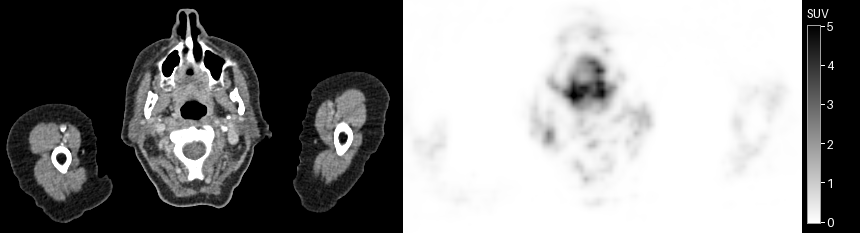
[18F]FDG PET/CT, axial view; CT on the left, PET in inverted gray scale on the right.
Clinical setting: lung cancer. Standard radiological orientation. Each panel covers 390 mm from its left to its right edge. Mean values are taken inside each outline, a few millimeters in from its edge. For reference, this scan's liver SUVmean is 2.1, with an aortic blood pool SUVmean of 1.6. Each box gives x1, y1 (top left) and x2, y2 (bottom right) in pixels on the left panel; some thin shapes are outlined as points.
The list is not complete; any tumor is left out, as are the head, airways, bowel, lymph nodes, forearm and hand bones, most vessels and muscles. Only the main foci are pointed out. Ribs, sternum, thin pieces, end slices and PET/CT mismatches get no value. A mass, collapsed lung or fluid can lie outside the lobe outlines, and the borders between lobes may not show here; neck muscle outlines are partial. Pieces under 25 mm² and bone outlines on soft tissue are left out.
Level of the upper cervical spine.
The left humerus is at x1=334 y1=122 x2=352 y2=155, mean SUV 0.2. The right humerus is at x1=52 y1=145 x2=71 y2=173, mean SUV 0.0. The cervical vertebrae (parts of two levels) are at x1=204 y1=126 x2=212 y2=136 and x1=221 y1=126 x2=226 y2=131 and outline 190,128 203,131 211,138 209,148 202,139 186,140 180,146 183,156 189,160 199,160 206,155 200,164 202,177 192,179 189,179 189,166 176,156 175,143 170,139 172,132, mean SUV 0.4.
Focal uptake at the level of the upper neck, over 4 cm in front of the spine, near the midline, at x1=162 y1=61 x2=205 y2=103: peak above the display maximum of SUV 5.